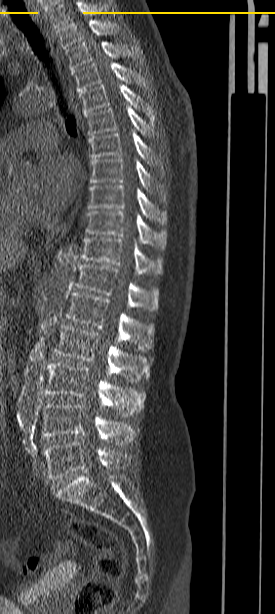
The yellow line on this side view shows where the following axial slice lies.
The line runs through the body of T1.
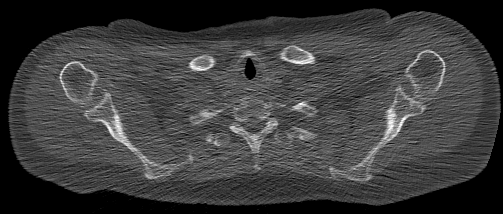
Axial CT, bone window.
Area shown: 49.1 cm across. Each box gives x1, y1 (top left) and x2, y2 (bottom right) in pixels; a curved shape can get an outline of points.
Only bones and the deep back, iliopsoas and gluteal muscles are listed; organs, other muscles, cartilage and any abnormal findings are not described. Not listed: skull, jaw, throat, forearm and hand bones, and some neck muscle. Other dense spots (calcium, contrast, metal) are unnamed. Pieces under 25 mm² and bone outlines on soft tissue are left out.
| Structure | Location |
|---|---|
| T1 vertebra | x1=230 y1=100 x2=276 y2=157 |
| part of T2 | x1=275 y1=130 x2=292 y2=143 and x1=214 y1=134 x2=228 y2=145 |
| left 1st rib | x1=290 y1=102 x2=316 y2=117 |
| left 2nd rib | x1=291 y1=127 x2=312 y2=138 |
| right 1st rib | x1=190 y1=111 x2=222 y2=123 |
| right 2nd rib | x1=206 y1=134 x2=214 y2=142 |
| left clavicle | x1=279 y1=45 x2=315 y2=64 |
| right clavicle | x1=187 y1=55 x2=215 y2=71 |
| left humerus | x1=404 y1=49 x2=445 y2=102 |
| right humerus | x1=59 y1=60 x2=98 y2=109 |
| left scapula | outline 402,83 413,97 425,103 424,110 407,118 398,134 379,150 370,178 361,181 349,179 345,172 348,167 380,137 383,119 379,108 392,100 396,87 |
| right scapula | outline 104,90 125,113 124,121 132,142 154,159 171,165 173,169 168,175 145,176 135,156 116,141 102,123 84,116 83,110 92,105 |
| left deep back muscles | x1=262 y1=138 x2=293 y2=168 |
| right deep back muscles | x1=217 y1=138 x2=249 y2=168 |